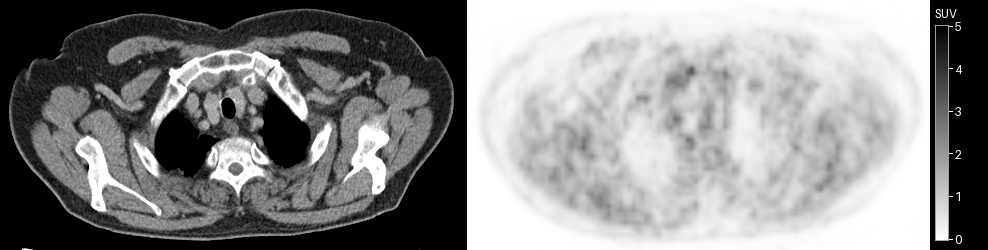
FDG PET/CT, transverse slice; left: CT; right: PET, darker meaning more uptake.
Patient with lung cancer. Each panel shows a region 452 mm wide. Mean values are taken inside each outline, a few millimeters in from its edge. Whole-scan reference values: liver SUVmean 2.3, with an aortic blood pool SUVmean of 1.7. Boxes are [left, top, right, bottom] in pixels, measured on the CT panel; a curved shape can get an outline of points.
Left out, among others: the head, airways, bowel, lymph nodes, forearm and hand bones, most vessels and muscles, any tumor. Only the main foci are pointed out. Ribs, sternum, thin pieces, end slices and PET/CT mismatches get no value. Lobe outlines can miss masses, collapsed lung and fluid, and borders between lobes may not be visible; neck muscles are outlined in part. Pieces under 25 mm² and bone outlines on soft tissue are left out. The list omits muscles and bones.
Lower neck and top of the chest.
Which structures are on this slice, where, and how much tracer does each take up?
The upper lobe of the left lung is at [263, 102, 308, 166], mean SUV 0.4, well below the liver. Upper lobe of the right lung, [157, 113, 214, 173], mean SUV 0.4, well below the liver. Left lobe of the thyroid: [228, 87, 246, 116]. Right lobe of the thyroid, [204, 93, 221, 116], mean SUV 1.2, below the liver.